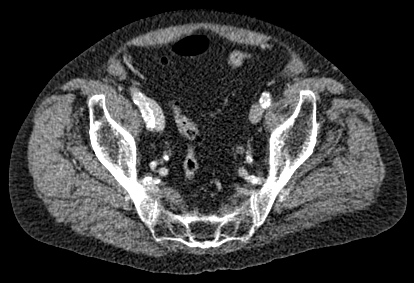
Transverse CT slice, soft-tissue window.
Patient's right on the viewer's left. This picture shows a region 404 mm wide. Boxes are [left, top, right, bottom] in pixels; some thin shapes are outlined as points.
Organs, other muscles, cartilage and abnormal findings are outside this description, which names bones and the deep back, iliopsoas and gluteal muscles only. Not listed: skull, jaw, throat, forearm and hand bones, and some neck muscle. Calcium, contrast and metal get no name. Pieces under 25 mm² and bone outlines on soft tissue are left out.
Pelvis.
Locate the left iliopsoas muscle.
Outline 304,79 323,80 325,91 302,90 288,118 268,127 265,124 268,108 290,83.
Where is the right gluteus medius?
At [30, 109, 92, 196].
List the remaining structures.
Sacrum: [150, 196, 255, 248]
Right gluteus maximus: [41, 188, 152, 252]
Left pelvic bone: [255, 91, 318, 225]
Right paraspinal muscles: [172, 243, 180, 247]
Left gluteus medius: [289, 114, 378, 205]
Left gluteus minimus: outline 333,102 338,103 343,111 337,145 328,158 298,175 299,166 315,153 321,142 327,109
Right iliac bone: [88, 96, 152, 218]
Right gluteus minimus: outline 65,102 74,105 81,138 90,153 109,172 109,181 85,170 68,151 59,116
Right iliopsoas muscle: [82, 82, 138, 131]
Left gluteus maximus: outline 358,194 368,199 357,210 285,233 272,241 259,241 262,231 278,225 301,209 332,197